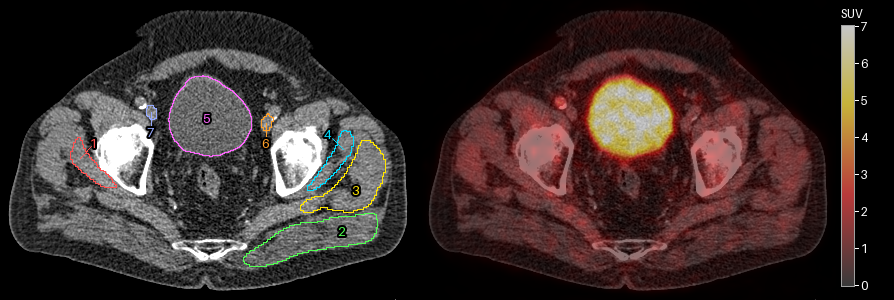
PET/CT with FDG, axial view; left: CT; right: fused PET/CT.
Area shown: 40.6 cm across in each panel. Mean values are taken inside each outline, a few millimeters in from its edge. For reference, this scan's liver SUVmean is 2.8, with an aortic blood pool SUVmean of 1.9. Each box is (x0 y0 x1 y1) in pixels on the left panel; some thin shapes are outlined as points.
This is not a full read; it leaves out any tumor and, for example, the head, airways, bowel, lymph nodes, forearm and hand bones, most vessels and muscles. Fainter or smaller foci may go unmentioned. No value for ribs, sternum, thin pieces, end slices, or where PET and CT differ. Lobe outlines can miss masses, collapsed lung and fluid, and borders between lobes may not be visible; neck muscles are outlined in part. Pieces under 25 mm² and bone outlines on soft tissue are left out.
The slice passes through the pelvis.
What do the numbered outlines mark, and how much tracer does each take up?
1: right gluteus minimus, SUVmean 1.1
2: left gluteus maximus, SUVmean 0.8
3: left gluteus medius, SUVmean 1.0
4: left gluteus minimus, SUVmean 0.9
5: urinary bladder, peak above SUV 7, the top of the scale
6: left external iliac or femoral vein
7: right external iliac or femoral vein
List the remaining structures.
Left external iliac or femoral artery: (269 105 280 118)
Right external iliac or femoral artery: (135 97 146 109)
Right gluteus maximus: (44 208 176 267); SUVmean 0.7
Right gluteus medius: (35 136 82 198); SUVmean 1.2
Left iliopsoas: (277 102 332 130); SUVmean 1.3
Right iliopsoas: (90 96 143 124); SUVmean 1.2
Left ilium and acetabulum: (270 127 322 195); SUVmean 1.4
Right ilium and acetabulum: (98 124 153 195); SUVmean 1.2
Sacrum: (172 239 246 260); SUVmean 0.6